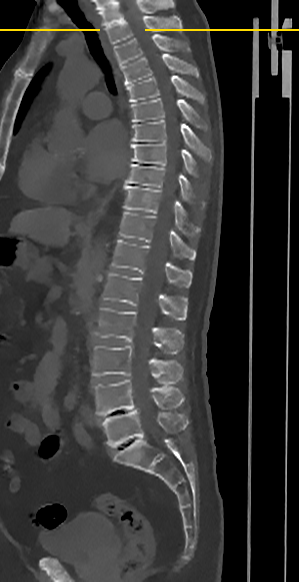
The yellow line on this side view shows where the following axial slice lies.
The line crosses the T2 vertebral body.
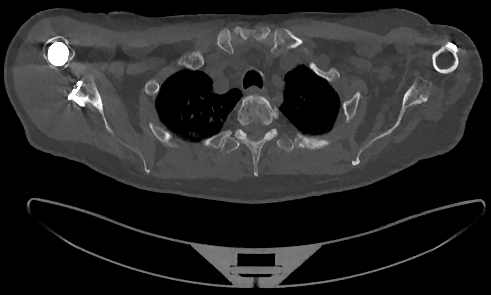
Axial CT, bone window.
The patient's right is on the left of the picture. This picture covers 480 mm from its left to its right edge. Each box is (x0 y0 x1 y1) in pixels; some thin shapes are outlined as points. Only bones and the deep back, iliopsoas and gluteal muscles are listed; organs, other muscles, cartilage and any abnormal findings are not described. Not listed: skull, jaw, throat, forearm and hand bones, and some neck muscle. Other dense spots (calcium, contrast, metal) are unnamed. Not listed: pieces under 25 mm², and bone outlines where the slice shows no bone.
[{"structure": "T2", "location": "(236 98 272 125) and (244 133 277 159) and (253 166 257 174)"}, {"structure": "part of T3", "location": "(221 129 246 152) and (275 138 292 152) and (265 130 277 137)"}, {"structure": "left rib 1", "location": "(311 63 338 80) and (301 45 311 53)"}, {"structure": "left rib 2", "location": "(343 93 359 121) and (275 109 278 118)"}, {"structure": "left rib 3", "location": "(293 135 327 148)"}, {"structure": "right rib 1", "location": "(179 38 209 68)"}, {"structure": "right rib 2", "location": "(144 81 159 95)"}, {"structure": "right rib 3", "location": "(200 131 231 148) and (151 124 178 146)"}, {"structure": "sternum", "location": "(231 28 272 41)"}, {"structure": "left clavicle", "location": "(272 29 300 51)"}, {"structure": "right clavicle", "location": "(216 29 232 51)"}, {"structure": "left humerus", "location": "(433 41 458 73)"}, {"structure": "right humerus", "location": "(43 35 68 66)"}, {"structure": "left scapula", "location": "outline 419,83 429,86 427,99 421,105 410,106 397,128 389,136 368,146 360,155 360,163 353,165 359,152 370,141 396,125 405,94"}, {"structure": "right scapula", "location": "outline 89,80 102,98 103,116 109,129 128,146 137,149 148,172 137,152 121,146 111,137 99,111 69,94 78,81 86,83"}, {"structure": "left paraspinal muscles", "location": "(261 145 294 171)"}, {"structure": "right paraspinal muscles", "location": "(215 149 250 174)"}]